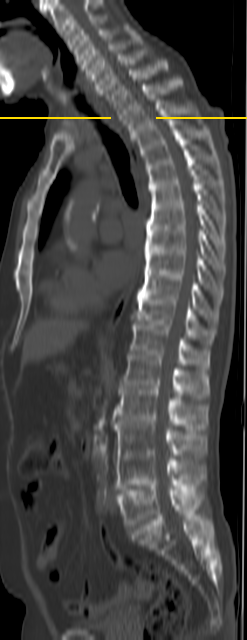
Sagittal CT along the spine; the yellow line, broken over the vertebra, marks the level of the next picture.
The line crosses the T2 vertebral body.
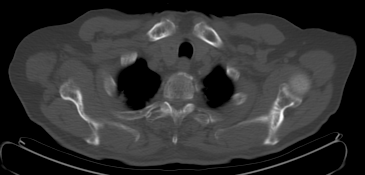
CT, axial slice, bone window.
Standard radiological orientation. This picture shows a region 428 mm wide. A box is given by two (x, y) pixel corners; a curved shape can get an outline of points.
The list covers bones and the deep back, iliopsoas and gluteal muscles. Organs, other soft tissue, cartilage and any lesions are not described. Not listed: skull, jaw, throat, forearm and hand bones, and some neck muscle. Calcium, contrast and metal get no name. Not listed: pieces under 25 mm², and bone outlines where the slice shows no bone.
[{"structure": "part of T1", "location": "(175, 72)-(191, 79)"}, {"structure": "T2 vertebra", "location": "(163, 78)-(192, 99) and (170, 106)-(193, 122) and (172, 135)-(176, 142)"}, {"structure": "part of T3", "location": "(147, 102)-(173, 120) and (195, 114)-(208, 124) and (183, 104)-(192, 110)"}, {"structure": "left 1st rib", "location": "(227, 66)-(238, 79)"}, {"structure": "left 2nd rib", "location": "(232, 93)-(245, 104) and (194, 82)-(198, 90)"}, {"structure": "left 3rd rib", "location": "(197, 108)-(220, 123)"}, {"structure": "right 1st rib", "location": "(121, 52)-(136, 65)"}, {"structure": "right 2nd rib", "location": "(105, 76)-(115, 95)"}, {"structure": "right 3rd rib", "location": "(120, 103)-(158, 119)"}, {"structure": "left clavicle", "location": "(194, 22)-(222, 47)"}, {"structure": "right clavicle", "location": "(147, 20)-(174, 40)"}, {"structure": "left humerus", "location": "(284, 72)-(310, 99)"}, {"structure": "left scapula", "location": "outline (282, 84) (301, 101) (283, 111) (283, 122) (275, 143) (264, 143) (268, 126) (263, 122) (253, 121) (239, 128) (230, 128) (231, 125) (265, 114)"}, {"structure": "right scapula", "location": "outline (69, 79) (79, 87) (85, 111) (92, 118) (117, 122) (138, 132) (137, 137) (127, 134) (119, 126) (103, 125) (97, 131) (98, 143) (87, 141) (90, 134) (88, 125) (79, 115) (75, 104) (60, 95) (61, 86)"}, {"structure": "left deep back muscles", "location": "(181, 118)-(203, 138)"}, {"structure": "right deep back muscles", "location": "(148, 118)-(171, 138)"}]